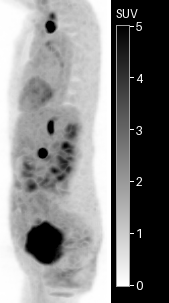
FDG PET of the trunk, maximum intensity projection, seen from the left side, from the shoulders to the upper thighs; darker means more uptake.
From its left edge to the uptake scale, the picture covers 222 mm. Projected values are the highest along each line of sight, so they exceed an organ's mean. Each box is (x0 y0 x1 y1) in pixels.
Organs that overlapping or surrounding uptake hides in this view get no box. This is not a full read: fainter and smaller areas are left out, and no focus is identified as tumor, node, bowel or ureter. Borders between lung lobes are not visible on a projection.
The heart is at (18 59 62 116), peak SUV 3.5 in this picture. The urinary bladder is at (25 230 63 266), peak over SUV 5, where the scale ends. The kidney region is at (41 120 84 188), peak over SUV 5, where the scale ends.
A focus of increased uptake lies at the level of the chest, at (44 11 57 33); peak over SUV 5, where the scale ends.
There is also increased uptake at (27 221 63 240) and (37 148 48 158) on this projection (highest among them: peak over SUV 5, where the scale ends).